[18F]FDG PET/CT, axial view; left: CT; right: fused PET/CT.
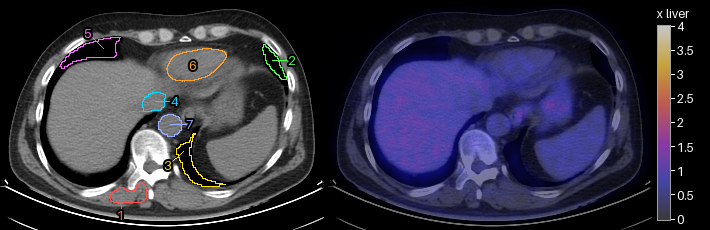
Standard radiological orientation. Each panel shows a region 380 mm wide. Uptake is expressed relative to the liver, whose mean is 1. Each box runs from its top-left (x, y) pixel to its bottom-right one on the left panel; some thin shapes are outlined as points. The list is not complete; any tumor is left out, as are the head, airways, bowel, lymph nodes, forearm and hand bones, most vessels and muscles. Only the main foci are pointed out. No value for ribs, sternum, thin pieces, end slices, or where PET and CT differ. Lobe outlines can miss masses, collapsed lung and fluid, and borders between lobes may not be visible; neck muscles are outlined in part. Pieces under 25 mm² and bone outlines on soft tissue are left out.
Level of the lung bases and upper abdomen.
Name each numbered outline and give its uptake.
1: right deep back muscles, mean uptake 0.3 times the liver's
2: left upper lobe
3: left lower lobe
4: inferior vena cava, mean uptake 0.7 times the liver's
5: right middle lobe, mean uptake 0.3 times the liver's
6: right ventricle, mean uptake 0.6 times the liver's
7: aorta, mean uptake 0.7 times the liver's
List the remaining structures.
Liver: (47, 61) to (166, 170); mean uptake on this slice 0.9 times the whole liver's mean
Right lower lobe: outline (57, 67) (64, 69) (52, 84) (49, 98) (47, 99) (45, 118) (43, 119) (43, 134) (52, 156) (69, 170) (82, 175) (102, 174) (103, 172) (110, 171) (119, 164) (123, 157) (126, 144) (133, 130) (143, 119) (152, 116) (133, 131) (128, 142) (128, 156) (124, 169) (108, 183) (98, 184) (97, 186) (84, 186) (83, 184) (75, 183) (65, 178) (53, 168) (44, 151) (41, 139) (44, 101) (46, 100) (48, 83)
Spleen: (206, 106) to (277, 178); mean uptake 0.7 times the liver's
Stomach: (205, 85) to (243, 129)
Myocardium: (224, 60) to (240, 76)
Left deep back muscles: (156, 182) to (202, 206); mean uptake 0.3 times the liver's
Sternum: (182, 37) to (188, 40)
Vertebrae (parts of two levels): (128, 130) to (169, 189) and (149, 190) to (152, 197); mean uptake 0.7 times the liver's
Right ribs: (65, 38) to (83, 52) and (42, 66) to (53, 84) and (36, 103) to (42, 120) and (37, 144) to (47, 169) and (128, 162) to (134, 173) and (82, 183) to (115, 196)
Left ribs: (266, 39) to (280, 54) and (287, 71) to (294, 90) and (284, 110) to (291, 129) and (265, 149) to (281, 170) and (204, 191) to (232, 197)